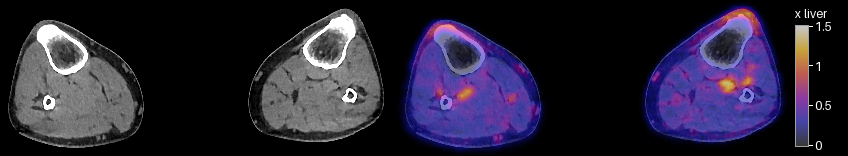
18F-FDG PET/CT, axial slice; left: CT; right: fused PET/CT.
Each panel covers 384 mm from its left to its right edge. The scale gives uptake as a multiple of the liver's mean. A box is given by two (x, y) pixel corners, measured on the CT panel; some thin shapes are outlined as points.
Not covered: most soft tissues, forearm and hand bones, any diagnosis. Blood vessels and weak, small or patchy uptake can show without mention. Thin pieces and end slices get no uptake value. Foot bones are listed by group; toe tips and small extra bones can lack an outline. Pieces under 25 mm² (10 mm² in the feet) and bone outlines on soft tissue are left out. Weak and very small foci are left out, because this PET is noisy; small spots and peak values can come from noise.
Lower legs.
| Structure | Location | Uptake |
|---|---|---|
| left fibula | (343, 88)-(356, 102) | - |
| right fibula | (44, 96)-(55, 108) | - |
| left tibia | (303, 14)-(355, 69) | mean uptake 0.1 times the liver's |
| right tibia | (38, 23)-(87, 75) | mean uptake 0.1 times the liver's |
A focus of increased uptake lies in the left lower leg, at (321, 77)-(339, 92); peak uptake 1.4 times the liver's mean. Blood vessels and other physiologic uptake can look like this, as can disease.